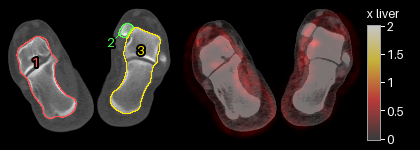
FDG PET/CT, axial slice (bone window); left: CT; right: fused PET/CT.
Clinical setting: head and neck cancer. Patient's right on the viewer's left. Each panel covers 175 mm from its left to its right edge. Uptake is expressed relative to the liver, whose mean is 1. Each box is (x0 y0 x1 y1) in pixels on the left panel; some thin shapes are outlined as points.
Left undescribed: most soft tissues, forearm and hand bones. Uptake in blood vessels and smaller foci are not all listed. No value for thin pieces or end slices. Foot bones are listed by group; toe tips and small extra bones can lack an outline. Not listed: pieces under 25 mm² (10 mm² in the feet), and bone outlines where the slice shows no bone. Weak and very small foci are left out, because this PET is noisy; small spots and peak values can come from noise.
The slice passes through the ankles or feet.
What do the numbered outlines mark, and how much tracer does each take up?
1: right tarsal bones, mean uptake 0.1 times the liver's
2: left tibia
3: left tarsal bones, mean uptake 0.1 times the liver's
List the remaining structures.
Left fibula: (158 51 166 64)